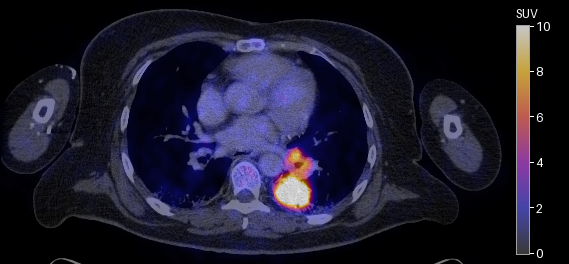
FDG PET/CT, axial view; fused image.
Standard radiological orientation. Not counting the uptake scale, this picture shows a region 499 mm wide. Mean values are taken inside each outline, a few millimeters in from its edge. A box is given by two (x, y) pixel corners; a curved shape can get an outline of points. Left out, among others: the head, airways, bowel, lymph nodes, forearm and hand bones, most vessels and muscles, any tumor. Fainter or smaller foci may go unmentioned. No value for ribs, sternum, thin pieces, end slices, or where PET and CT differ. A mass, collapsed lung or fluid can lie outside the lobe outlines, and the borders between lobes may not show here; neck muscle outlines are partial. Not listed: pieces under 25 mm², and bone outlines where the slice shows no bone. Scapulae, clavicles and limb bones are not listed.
Thoracic level.
The left lower lobe is at (311, 160)-(360, 212), SUVmean 0.7. Right lower lobe (134, 149)-(230, 208): SUVmean 0.8. Right middle lobe, (127, 49)-(222, 163), SUVmean 0.5. The left upper lobe is at (288, 52)-(367, 171), SUVmean 0.7. Right upper lobe: outline (189, 43) (205, 43) (219, 48) (205, 54) (164, 60) (147, 71) (147, 67) (155, 61) (178, 46). The myocardium is at (264, 67)-(316, 126), SUVmean 1.4. Left atrium, (223, 112)-(285, 149), SUVmean 1.4. Right atrium (195, 78)-(227, 123): SUVmean 1.5. The right ventricle is at (231, 52)-(293, 86), SUVmean 1.1. Aorta (226, 83)-(259, 108) and (258, 153)-(282, 175): SUVmean 1.5. The left deep back muscles are at (249, 213)-(291, 231), SUVmean 0.8. Right deep back muscles, (197, 210)-(240, 228), SUVmean 0.5. The sternum is at (237, 39)-(264, 52). Vertebrae (parts of two levels), (232, 163)-(260, 195) and (221, 200)-(270, 212) and (243, 218)-(247, 228), SUVmean 2.3. Right ribs: (134, 61)-(150, 83) and (121, 107)-(128, 129) and (123, 153)-(133, 182) and (147, 198)-(173, 214). Left ribs at (311, 49)-(333, 65) and (363, 106)-(371, 126) and (368, 146)-(374, 166) and (352, 181)-(365, 202) and (308, 215)-(330, 223).
Increased uptake in the chest, left of the midline, next to the left lower lobe and the left upper lobe covers (271, 146)-(313, 211) (peak above SUV 10, the top of the scale).